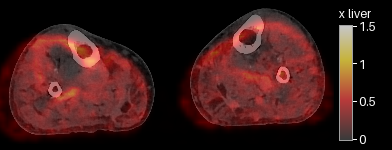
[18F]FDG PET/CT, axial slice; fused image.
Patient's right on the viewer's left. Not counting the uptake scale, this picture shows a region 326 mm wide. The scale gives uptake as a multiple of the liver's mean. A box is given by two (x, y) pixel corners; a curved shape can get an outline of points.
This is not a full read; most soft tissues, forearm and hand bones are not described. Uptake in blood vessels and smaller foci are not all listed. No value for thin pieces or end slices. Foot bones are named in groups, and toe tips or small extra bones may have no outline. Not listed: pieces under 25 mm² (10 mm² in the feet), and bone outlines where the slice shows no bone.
The slice passes through the lower legs.
Structures:
Left fibula: (276, 66)-(289, 82)
Right fibula: (49, 82)-(61, 96)
Left tibia: (233, 14)-(264, 53); mean uptake 0.3 times the liver's
Right tibia: (67, 30)-(100, 67); mean uptake 0.5 times the liver's